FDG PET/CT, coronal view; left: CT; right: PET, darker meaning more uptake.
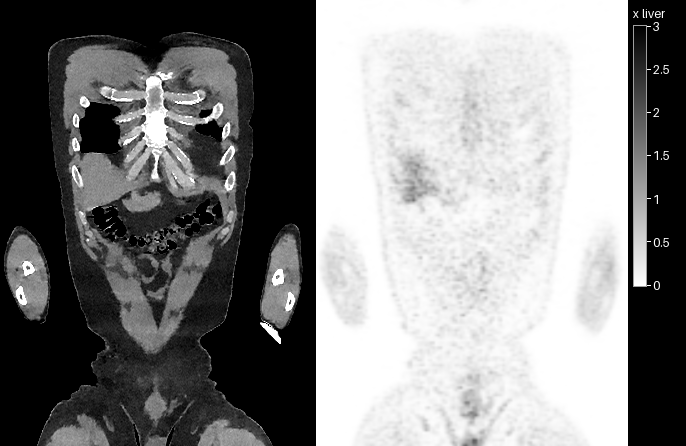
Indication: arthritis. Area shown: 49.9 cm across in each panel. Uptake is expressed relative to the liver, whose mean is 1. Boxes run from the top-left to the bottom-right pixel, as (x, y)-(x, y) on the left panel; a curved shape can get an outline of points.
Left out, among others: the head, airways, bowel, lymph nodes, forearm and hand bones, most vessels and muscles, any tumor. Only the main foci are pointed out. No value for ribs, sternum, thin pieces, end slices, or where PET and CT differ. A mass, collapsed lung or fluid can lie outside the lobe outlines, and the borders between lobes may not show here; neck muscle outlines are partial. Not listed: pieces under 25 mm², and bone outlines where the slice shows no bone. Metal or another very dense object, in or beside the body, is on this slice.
The plane lies in the front part of the trunk.
Anatomy and uptake:
- Liver: (79, 151)-(126, 208) and (123, 189)-(160, 209); mean uptake on this slice 0.9 times the whole liver's mean
- Middle lobe of the right lung: (79, 102)-(118, 151); about 0.2 x liver
- Upper lobe of the left lung: (196, 119)-(221, 138) and (199, 109)-(211, 116)
- Stomach with its contents: (177, 195)-(186, 201)
- Sternum: (142, 72)-(167, 163)
- Right ribs: (103, 87)-(114, 99) and (80, 96)-(89, 106) and (73, 115)-(79, 126) and (73, 139)-(79, 151) and (72, 166)-(82, 186)
- Left ribs: (193, 91)-(204, 101) and (204, 104)-(221, 124) and (220, 122)-(229, 140) and (219, 146)-(234, 164) and (225, 174)-(234, 190)